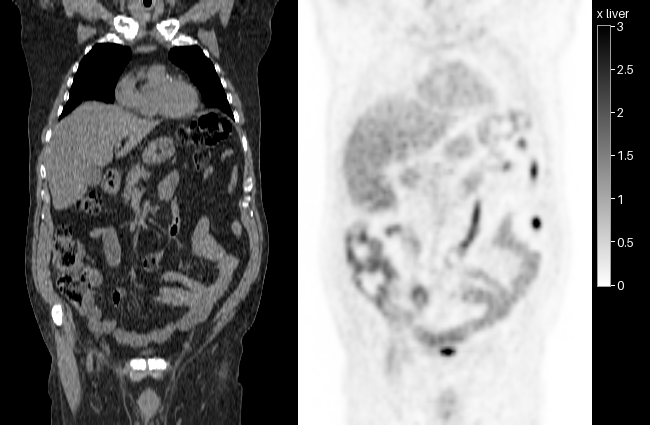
18F-FDG PET/CT, coronal slice; CT on the left, PET in inverted gray scale on the right.
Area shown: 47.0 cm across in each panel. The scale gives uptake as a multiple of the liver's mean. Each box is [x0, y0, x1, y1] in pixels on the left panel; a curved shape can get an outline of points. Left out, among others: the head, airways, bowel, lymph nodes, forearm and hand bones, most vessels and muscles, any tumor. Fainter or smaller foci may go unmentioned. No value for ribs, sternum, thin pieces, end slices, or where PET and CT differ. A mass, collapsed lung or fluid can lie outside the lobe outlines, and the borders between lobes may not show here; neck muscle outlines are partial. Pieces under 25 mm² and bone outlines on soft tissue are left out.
The plane lies in the front part of the trunk.
| Structure | Location | Uptake |
|---|---|---|
| gallbladder | [83, 166, 101, 186] | mean uptake 0.4 times the liver's |
| liver | [45, 100, 158, 208] | here 1.0 times the whole liver's mean |
| right lower lobe | [62, 100, 79, 115] | - |
| right middle lobe | [69, 78, 117, 102] | mean uptake 0.2 times the liver's |
| left upper lobe | outline 178,47 198,47 205,58 209,59 216,77 220,81 232,115 229,115 229,112 225,111 221,105 215,105 214,102 205,102 200,87 194,83 189,72 182,68 181,65 177,65 177,62 173,61 172,58 169,58 170,50 177,50 | mean uptake 0.2 times the liver's |
| right upper lobe | [74, 44, 129, 80] | mean uptake 0.2 times the liver's |
| pancreas | outline 137,162 139,166 143,166 150,174 149,177 140,177 137,183 134,184 130,199 127,202 124,199 124,187 127,183 125,178 128,172 137,165 | mean uptake 0.6 times the liver's |
| stomach | [142, 137, 174, 165] | mean uptake 0.8 times the liver's |
| left thyroid lobe | [154, 3, 162, 15] and [147, 12, 150, 18] | - |
| right thyroid lobe | [129, 0, 146, 21] | - |
| myocardium | [154, 78, 199, 118] | mean uptake 0.6 times the liver's |
| right atrium | [114, 75, 137, 111] | mean uptake 0.7 times the liver's |
| left ventricle | [164, 87, 191, 111] | mean uptake 0.6 times the liver's |
| right ventricle | [137, 69, 166, 118] | mean uptake 0.7 times the liver's |
| right femoral artery | [87, 353, 91, 371] | - |
| portal and splenic vein | [114, 144, 120, 149] | - |
| pulmonary artery | [152, 66, 163, 71] | - |
| right iliopsoas | [66, 331, 71, 349] | - |
| left pubic bone near the pubic tubercle | [148, 359, 165, 368] | - |
| right ilium | [52, 306, 61, 324] | - |
| right pubic bone near the pubic tubercle | [130, 359, 145, 368] | - |
| left clavicle | [157, 19, 178, 40] | mean uptake 0.3 times the liver's |
| right clavicle | [114, 16, 137, 40] | mean uptake 0.3 times the liver's |
| right ribs | [99, 34, 115, 43] and [85, 47, 90, 52] and [73, 62, 77, 71] and [67, 78, 72, 86] and [64, 94, 68, 99] and [58, 106, 61, 115] and [46, 131, 50, 140] and [41, 166, 44, 177] | - |
| left ribs | [183, 37, 196, 43] and [203, 50, 207, 55] and [215, 66, 219, 71] and [221, 78, 225, 86] and [227, 94, 231, 102] and [234, 112, 237, 121] and [243, 137, 246, 149] | - |
There is increased uptake outside the named organs at [235, 219, 241, 227], [176, 209, 180, 224] and [233, 166, 237, 174] (highest among them: peak over 3 x liver, where the scale ends). Uptake is also increased at [143, 347, 155, 355] (peak over 3 x liver, where the scale ends).